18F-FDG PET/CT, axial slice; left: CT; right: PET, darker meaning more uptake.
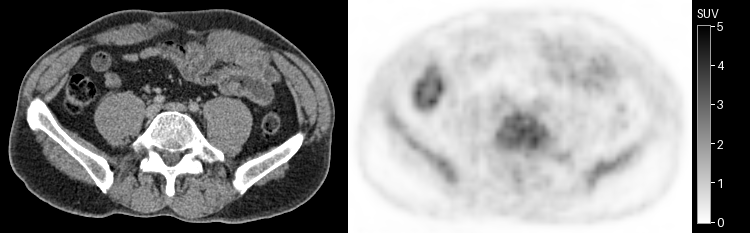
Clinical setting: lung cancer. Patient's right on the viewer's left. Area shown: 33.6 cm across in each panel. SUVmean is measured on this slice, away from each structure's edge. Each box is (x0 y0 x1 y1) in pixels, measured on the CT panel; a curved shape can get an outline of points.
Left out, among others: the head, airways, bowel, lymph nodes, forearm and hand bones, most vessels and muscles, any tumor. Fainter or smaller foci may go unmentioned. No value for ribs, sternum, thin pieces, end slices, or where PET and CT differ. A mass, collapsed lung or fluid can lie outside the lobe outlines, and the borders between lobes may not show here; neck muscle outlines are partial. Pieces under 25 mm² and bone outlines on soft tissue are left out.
Level of the iliac crests.
Left iliac artery: (188 102 198 112). Right iliac artery: (153 95 164 105). The left iliac vein is at (164 102 186 112). Right iliac vein at (144 104 158 118). Left deep back muscles (176 176 230 214): SUVmean 0.7. Right deep back muscles, (115 167 163 209), SUVmean 0.7. Left gluteus medius: (272 170 284 180). Right gluteus medius outline 39,133 52,139 83,167 89,176 89,185 78,182 54,165 36,140: SUVmean 0.7. The left psoas is at (202 98 249 151), SUVmean 0.8. Right psoas, (96 93 143 141), SUVmean 0.9. Right iliacus at (70 132 93 148). Left ilium outline 299,132 303,133 303,140 291,157 251,183 241,194 235,188 235,173 242,164 271,152: SUVmean 1.8. The right ilium is at outline 36,98 44,102 55,123 74,142 107,162 112,183 106,192 58,141 43,129 31,128 27,109, SUVmean 1.7. The vertebra is at (133 112 223 160) and outline 151,155 157,156 167,167 177,166 189,155 198,172 176,175 174,194 168,195 167,178 158,171 144,171, SUVmean 2.6.